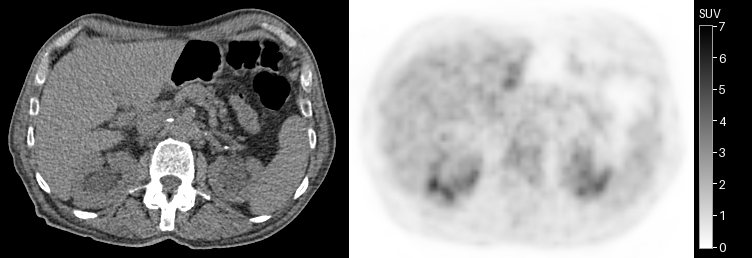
[18F]FDG PET/CT, axial view; CT on the left, PET in inverted gray scale on the right.
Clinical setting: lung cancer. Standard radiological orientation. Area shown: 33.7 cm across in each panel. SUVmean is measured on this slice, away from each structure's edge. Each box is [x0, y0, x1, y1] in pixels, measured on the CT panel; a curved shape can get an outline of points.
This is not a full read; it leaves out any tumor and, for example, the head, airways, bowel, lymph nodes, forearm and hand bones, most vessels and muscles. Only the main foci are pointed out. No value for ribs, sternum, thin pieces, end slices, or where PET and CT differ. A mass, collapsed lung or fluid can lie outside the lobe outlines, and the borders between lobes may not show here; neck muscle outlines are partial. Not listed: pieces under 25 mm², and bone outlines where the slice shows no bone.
Abdomen.
Left kidney [209, 157, 246, 200]: SUVmean about 2.8. The right kidney is at [73, 155, 134, 207], SUVmean about 3.1. Liver [35, 38, 185, 199]: SUVmean about 1.8. The pancreas is at [177, 83, 226, 119], SUVmean about 1.3. Spleen, [249, 115, 308, 214], SUVmean about 1.6 outside the focus. The stomach is at [167, 40, 223, 88], SUVmean about 0.5. Aorta, [170, 114, 197, 137], SUVmean about 1.7. Inferior vena cava [137, 112, 163, 134]: SUVmean about 1.6. Portal and splenic vein: [201, 104, 216, 125]. The left deep back muscles are at [178, 203, 240, 237], SUVmean about 0.8. The right deep back muscles are at [103, 201, 157, 234], SUVmean about 0.8. Left psoas at [197, 157, 205, 182]. Right psoas at [137, 157, 145, 177]. The vertebrae (parts of two levels) are at [144, 139, 201, 210] and [152, 192, 185, 230], SUVmean about 2.1. Right ribs at [30, 98, 39, 114] and [27, 126, 32, 145] and [37, 172, 48, 191] and [73, 211, 96, 217]. Left ribs: [301, 74, 311, 88] and [301, 101, 311, 114] and [309, 129, 314, 146] and [295, 177, 308, 197] and [252, 215, 270, 220].
On PET there is increased uptake at [80, 178, 89, 190] and [91, 188, 102, 197], in or next to the right kidney (brightest of these: peak SUV 5.3 in this picture).
Focal uptake over the spleen, at [246, 182, 253, 189]: peak SUV 4.3 in this picture.